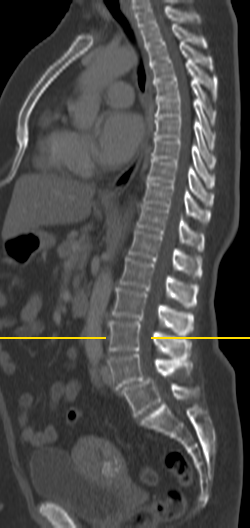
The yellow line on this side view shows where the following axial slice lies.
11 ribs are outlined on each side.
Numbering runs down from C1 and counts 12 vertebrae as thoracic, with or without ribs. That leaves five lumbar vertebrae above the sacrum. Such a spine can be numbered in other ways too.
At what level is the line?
Level: L3.
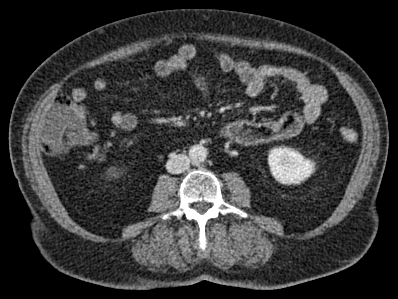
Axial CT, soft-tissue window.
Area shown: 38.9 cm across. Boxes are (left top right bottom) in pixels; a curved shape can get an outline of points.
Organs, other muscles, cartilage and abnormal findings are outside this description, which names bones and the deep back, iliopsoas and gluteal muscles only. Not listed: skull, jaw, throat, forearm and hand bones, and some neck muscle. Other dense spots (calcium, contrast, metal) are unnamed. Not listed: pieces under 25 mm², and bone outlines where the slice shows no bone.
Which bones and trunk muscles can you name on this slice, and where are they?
The L3 vertebra is at outline 192,172 211,173 217,179 221,200 246,215 219,212 217,217 210,217 204,222 204,238 201,240 201,228 194,218 187,218 184,214 162,218 178,209 182,181. Left deep back muscles at (209 219 268 265). Right deep back muscles at (135 222 197 269). Left psoas at (224 173 248 205). Right psoas at (152 176 176 210).